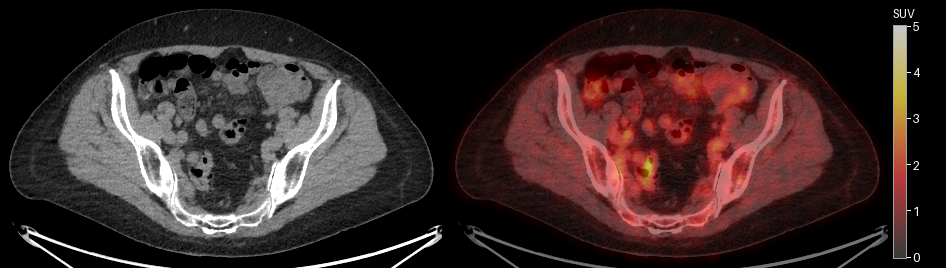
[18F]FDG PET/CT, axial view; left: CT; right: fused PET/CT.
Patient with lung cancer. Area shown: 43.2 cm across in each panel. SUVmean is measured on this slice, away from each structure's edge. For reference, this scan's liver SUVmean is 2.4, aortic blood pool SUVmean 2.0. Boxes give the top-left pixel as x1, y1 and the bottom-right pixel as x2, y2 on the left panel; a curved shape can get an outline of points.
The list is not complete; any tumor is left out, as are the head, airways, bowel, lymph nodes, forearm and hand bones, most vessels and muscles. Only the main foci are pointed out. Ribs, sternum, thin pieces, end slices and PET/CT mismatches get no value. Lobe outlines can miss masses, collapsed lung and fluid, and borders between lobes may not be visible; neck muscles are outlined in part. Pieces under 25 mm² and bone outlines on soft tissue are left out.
Pelvis.
| Structure | Location | Uptake |
|---|---|---|
| right iliac artery | x1=179 y1=131 x2=185 y2=137 | - |
| left iliac vein | x1=269 y1=134 x2=281 y2=150 | - |
| right iliac vein | x1=164 y1=131 x2=175 y2=144 | - |
| left gluteus maximus | outline 362,170 370,171 371,175 359,187 324,201 277,228 263,228 265,221 308,192 | SUVmean about 0.8 |
| right gluteus maximus | outline 68,157 88,160 128,181 165,208 178,227 169,229 120,196 76,176 68,167 | SUVmean about 0.8 |
| left gluteus medius | x1=307 y1=98 x2=381 y2=185 | SUVmean about 0.9 |
| right gluteus medius | outline 84,86 91,88 93,113 98,125 137,167 139,181 105,162 71,153 65,148 62,139 64,126 73,100 | SUVmean about 0.9 |
| left gluteus minimus | outline 342,90 355,96 348,124 335,143 316,156 316,149 336,125 336,100 | SUVmean about 0.8 |
| right gluteus minimus | outline 101,79 107,82 109,114 131,151 110,136 96,109 94,92 | SUVmean about 0.7 |
| left iliopsoas | x1=277 y1=83 x2=330 y2=147 | SUVmean about 0.9 |
| right iliopsoas | x1=125 y1=86 x2=173 y2=141 | SUVmean about 0.9 |
| left ilium | outline 337,81 336,122 332,131 310,154 297,191 271,210 271,186 276,167 290,150 317,130 327,96 | SUVmean about 1.5 |
| right ilium | outline 110,70 116,73 123,89 129,123 158,147 169,167 172,190 168,200 150,190 141,172 135,147 113,119 | SUVmean about 1.4 |
| sacrum | outline 175,184 175,191 173,193 176,196 180,207 188,214 194,216 206,216 207,215 216,217 217,216 229,216 230,215 241,216 245,214 249,214 255,211 267,200 270,204 270,215 265,214 256,225 251,225 250,226 249,225 240,225 231,232 218,230 209,234 206,233 198,225 185,225 176,219 170,209 170,203 173,192 175,189 and x1=268 y1=174 x2=271 y2=187 | SUVmean about 1.4 |